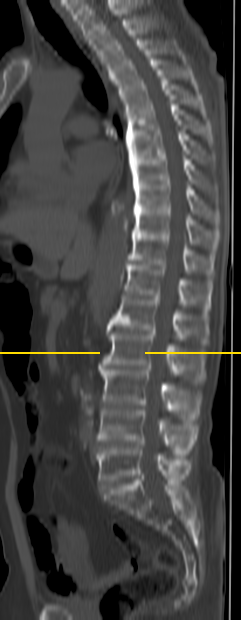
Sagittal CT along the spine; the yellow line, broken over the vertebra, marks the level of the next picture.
Level: L2.
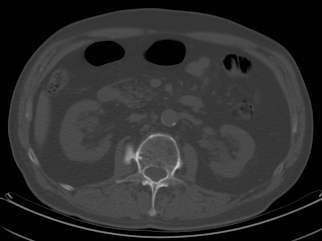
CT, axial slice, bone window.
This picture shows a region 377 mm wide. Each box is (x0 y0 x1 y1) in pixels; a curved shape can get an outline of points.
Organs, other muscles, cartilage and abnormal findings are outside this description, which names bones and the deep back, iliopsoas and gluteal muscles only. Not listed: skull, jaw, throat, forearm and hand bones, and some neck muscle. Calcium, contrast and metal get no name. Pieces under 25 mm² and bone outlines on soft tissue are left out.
| Structure | Location |
|---|---|
| L2 vertebra | outline 155,133 168,135 175,141 180,164 173,176 182,182 160,186 156,190 153,199 155,212 151,215 149,211 152,207 152,190 148,184 131,180 116,181 138,171 135,154 141,143 |
| left 11th rib | (274 164 282 174) |
| right 11th rib | (29 148 37 164) |
| right 12th rib | (60 184 72 189) |
| left deep back muscles | (158 188 223 218) |
| right deep back muscles | (77 185 148 217) |
| left psoas | (184 146 195 179) |
| right psoas | (114 145 129 175) |